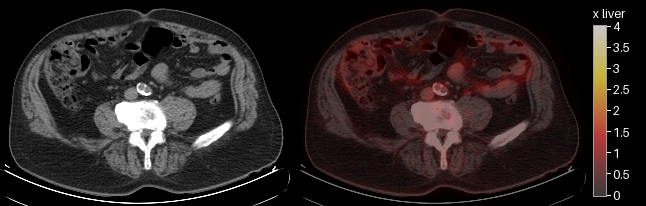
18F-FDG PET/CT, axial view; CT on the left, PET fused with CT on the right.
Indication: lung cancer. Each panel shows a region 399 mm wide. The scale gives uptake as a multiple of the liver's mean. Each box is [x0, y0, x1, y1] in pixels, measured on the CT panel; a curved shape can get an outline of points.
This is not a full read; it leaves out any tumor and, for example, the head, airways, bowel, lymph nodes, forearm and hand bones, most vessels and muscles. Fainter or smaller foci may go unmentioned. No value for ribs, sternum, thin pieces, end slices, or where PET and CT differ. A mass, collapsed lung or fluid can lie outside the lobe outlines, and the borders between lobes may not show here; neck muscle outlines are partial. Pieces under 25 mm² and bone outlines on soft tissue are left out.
Level of the iliac crests.
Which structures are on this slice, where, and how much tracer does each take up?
| Structure | Location | Uptake |
|---|---|---|
| left common iliac artery | [145, 88, 151, 95] | - |
| right common iliac artery | [138, 85, 143, 90] | - |
| inferior vena cava | [125, 87, 137, 99] | - |
| left deep back muscles | [152, 143, 188, 174] | mean uptake 0.3 times the liver's |
| right deep back muscles | [106, 145, 142, 175] | mean uptake 0.2 times the liver's |
| left psoas | [164, 97, 193, 128] | mean uptake 0.3 times the liver's |
| right psoas | [95, 105, 118, 135] | mean uptake 0.2 times the liver's |
| left ilium | outline 226,123 230,123 230,126 219,137 206,145 197,146 195,144 202,135 | - |
| vertebrae (parts of two levels) | [121, 102, 162, 128] and [152, 117, 164, 142] and [129, 132, 138, 142] and outline 153,136 160,141 149,150 150,166 147,169 145,168 145,152 132,142 136,137 139,137 146,146 | - |